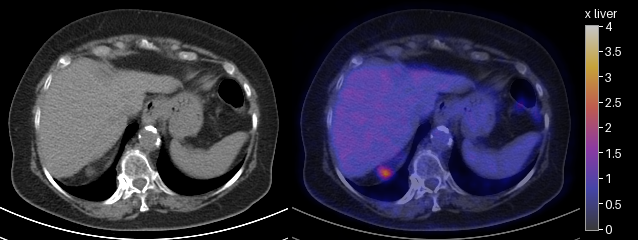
18F-FDG PET/CT, axial view; left: CT; right: fused PET/CT.
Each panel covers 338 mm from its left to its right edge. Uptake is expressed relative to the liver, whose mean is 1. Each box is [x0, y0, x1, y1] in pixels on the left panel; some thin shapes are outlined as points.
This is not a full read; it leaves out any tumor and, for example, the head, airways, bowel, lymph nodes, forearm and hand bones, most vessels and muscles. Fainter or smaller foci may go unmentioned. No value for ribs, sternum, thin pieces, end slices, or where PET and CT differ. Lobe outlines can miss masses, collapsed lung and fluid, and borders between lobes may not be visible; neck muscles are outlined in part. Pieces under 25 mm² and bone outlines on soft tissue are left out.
Lower chest and upper abdomen.
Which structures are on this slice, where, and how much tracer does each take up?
[{"structure": "liver", "location": "[41, 58, 180, 178]", "uptake": "mean uptake on this slice 1.0 times the whole liver's mean"}, {"structure": "lower lobe of the left lung", "location": "outline 162,149 173,168 191,179 216,179 240,166 226,182 208,191 179,193 170,188 159,173 158,161", "uptake": "about 0.3 x liver"}, {"structure": "lower lobe of the right lung", "location": "outline 114,163 114,189 103,200 76,196 59,184 69,188 94,184 and [119, 124, 136, 155]", "uptake": "about 0.3 x liver"}, {"structure": "spleen", "location": "[169, 131, 245, 178]", "uptake": "about 0.7 x liver"}, {"structure": "stomach with its contents", "location": "[158, 92, 203, 138]", "uptake": "about 0.7 x liver"}, {"structure": "aorta", "location": "[138, 126, 159, 150]", "uptake": "about 0.8 x liver"}, {"structure": "IVC", "location": "[124, 106, 136, 115]"}, {"structure": "left paraspinal muscles", "location": "[148, 193, 188, 208]", "uptake": "about 0.3 x liver"}, {"structure": "right paraspinal muscles", "location": "[100, 198, 138, 216]", "uptake": "about 0.4 x liver"}, {"structure": "vertebrae (parts of two levels)", "location": "[122, 151, 159, 198] and [140, 195, 147, 211]", "uptake": "about 0.6 x liver"}, {"structure": "right ribs", "location": "[58, 60, 68, 67] and [44, 76, 50, 89] and [35, 110, 39, 127] and [44, 169, 67, 196] and [105, 178, 125, 203]"}, {"structure": "left ribs", "location": "[229, 68, 233, 73] and [244, 84, 250, 96] and [253, 115, 256, 129] and [216, 169, 242, 193] and [155, 173, 170, 193]"}]
A focus of increased uptake lies in the chest, right of the midline, next to the lower lobe of the right lung, at [89, 170, 99, 178]; up to 2.9 x liver.